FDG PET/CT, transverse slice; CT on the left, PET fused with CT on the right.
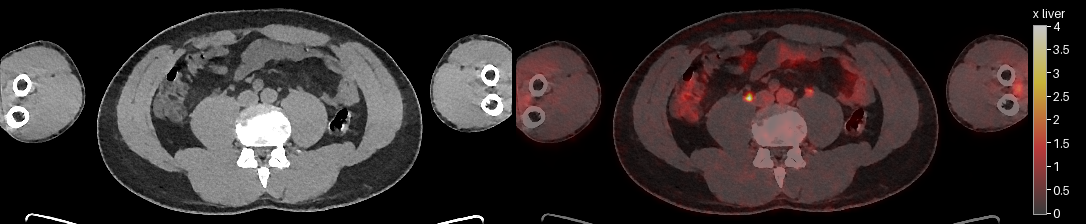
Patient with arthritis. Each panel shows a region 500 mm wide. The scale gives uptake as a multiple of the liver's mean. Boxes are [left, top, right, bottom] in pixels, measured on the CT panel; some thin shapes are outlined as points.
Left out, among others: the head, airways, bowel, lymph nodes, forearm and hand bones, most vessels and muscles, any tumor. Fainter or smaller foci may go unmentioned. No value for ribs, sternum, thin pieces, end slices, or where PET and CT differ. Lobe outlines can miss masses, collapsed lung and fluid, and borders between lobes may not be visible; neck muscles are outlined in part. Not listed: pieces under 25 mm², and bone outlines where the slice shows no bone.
The slice passes through the abdomen.
Outlined structures:
Aorta: [265, 90, 274, 100]
Inferior vena cava: [238, 90, 258, 105]
Left deep back muscles: [271, 156, 333, 200]; mean uptake 0.2 times the liver's
Right deep back muscles: [194, 162, 259, 203]; mean uptake 0.2 times the liver's
Left psoas: [284, 93, 323, 144]; mean uptake 0.2 times the liver's
Right psoas: [192, 96, 237, 149]; mean uptake 0.2 times the liver's
Vertebrae (parts of two levels): [235, 106, 291, 166] and [244, 158, 255, 166] and [272, 158, 280, 166] and [259, 169, 269, 186]; mean uptake 0.4 times the liver's
There is increased uptake at [230, 93, 236, 100] (peak over 4 x liver, where the scale ends).